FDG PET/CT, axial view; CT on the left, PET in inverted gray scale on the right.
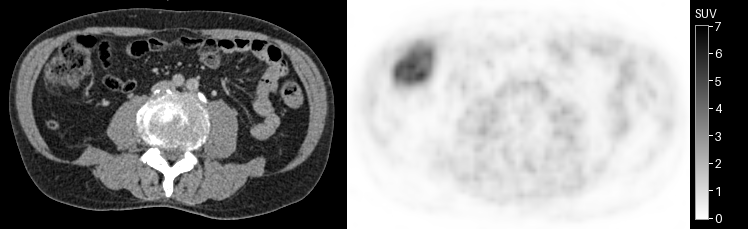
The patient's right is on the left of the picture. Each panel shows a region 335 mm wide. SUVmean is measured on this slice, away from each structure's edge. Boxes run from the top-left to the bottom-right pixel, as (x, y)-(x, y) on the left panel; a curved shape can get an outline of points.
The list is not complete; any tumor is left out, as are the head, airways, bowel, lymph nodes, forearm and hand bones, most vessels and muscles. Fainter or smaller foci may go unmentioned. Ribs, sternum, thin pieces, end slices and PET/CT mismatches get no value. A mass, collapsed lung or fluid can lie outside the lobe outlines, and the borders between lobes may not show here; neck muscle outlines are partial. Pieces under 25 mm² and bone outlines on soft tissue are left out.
Abdomen.
Left common iliac artery: (187, 79)-(198, 90). Right common iliac artery at (171, 74)-(183, 85). IVC: (158, 82)-(169, 88). The left paraspinal muscles are at (178, 165)-(241, 202), mean SUV 1.0. The right paraspinal muscles are at (98, 159)-(160, 198), mean SUV 0.9. The left psoas muscle is at (208, 102)-(235, 155), mean SUV 1.4. Right psoas muscle, (110, 99)-(141, 145), mean SUV 1.1. The vertebrae (parts of two levels) are at (199, 93)-(204, 101) and (138, 103)-(183, 125) and (150, 136)-(160, 142) and (141, 148)-(158, 162) and (185, 153)-(197, 164) and outline (155, 156) (160, 156) (168, 168) (184, 159) (192, 163) (189, 170) (178, 173) (172, 179) (172, 192) (169, 195) (164, 190) (164, 173) (147, 162), mean SUV 1.1.
Further areas of uptake in the abdomen or pelvis: (49, 54)-(79, 81); SUV up to 5.3 here.